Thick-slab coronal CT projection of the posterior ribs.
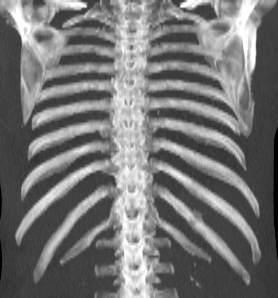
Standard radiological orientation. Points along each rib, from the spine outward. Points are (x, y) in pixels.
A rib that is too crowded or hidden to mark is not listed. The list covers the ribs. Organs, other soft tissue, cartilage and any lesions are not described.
Right 1st rib: (103, 10)
Right 2nd rib: (103, 20) (82, 19)
Right 3rd rib: (103, 34) (82, 32)
Right 4th rib: (102, 52) (81, 49) (62, 54)
Right 5th rib: (101, 68) (80, 67) (59, 71)
Right 6th rib: (100, 86) (79, 87) (58, 91)
Right 7th rib: (99, 104) (78, 108) (58, 113)
Right 8th rib: (100, 126) (79, 128) (59, 137)
Right 9th rib: (101, 146) (80, 150) (60, 162)
Right 10th rib: (102, 166) (82, 172) (62, 188)
Right 11th rib: (104, 191) (83, 205) (63, 229)
Right 12th rib: (105, 224) (84, 241) (64, 257)
Left 1st rib: (162, 8)
Left 2nd rib: (162, 19)
Left 3rd rib: (161, 31) (182, 28)
Left 4th rib: (161, 49) (182, 47) (200, 52)
Left 5th rib: (160, 67) (181, 65) (201, 69)
Left 6th rib: (158, 86) (179, 84) (200, 89)
Left 7th rib: (158, 103) (179, 104) (199, 109)
Left 8th rib: (158, 122) (179, 126) (200, 133)
Left 9th rib: (159, 144) (181, 151) (202, 163)
Left 10th rib: (161, 166) (182, 177) (204, 193)
Left 11th rib: (162, 192) (183, 209) (205, 230)
Left 12th rib: (163, 223) (185, 241) (206, 255)